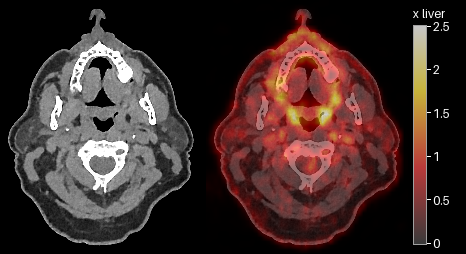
FDG PET/CT, transverse slice; left: CT; right: fused PET/CT.
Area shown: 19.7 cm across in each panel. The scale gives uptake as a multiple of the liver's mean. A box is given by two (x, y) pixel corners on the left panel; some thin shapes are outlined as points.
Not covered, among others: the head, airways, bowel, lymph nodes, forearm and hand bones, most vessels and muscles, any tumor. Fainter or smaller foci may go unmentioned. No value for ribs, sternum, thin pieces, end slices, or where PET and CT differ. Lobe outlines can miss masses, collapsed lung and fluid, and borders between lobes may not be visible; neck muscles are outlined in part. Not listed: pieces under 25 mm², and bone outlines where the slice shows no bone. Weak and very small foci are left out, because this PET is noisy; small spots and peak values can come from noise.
Level of the upper cervical spine.
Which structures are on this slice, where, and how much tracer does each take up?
Anatomy and uptake:
- Cervical vertebra: (79, 141)-(127, 192); mean uptake 0.6 times the liver's
There is a focus of increased uptake at the level of the upper neck, left of the midline, in front of the spine (peak above 2.5 times the liver's mean, the top of the scale), at (111, 91)-(133, 125). Focal uptake at the level of the upper neck, right of the midline, in front of the spine, at (81, 107)-(94, 124): peak uptake 2.2 times the liver's mean.